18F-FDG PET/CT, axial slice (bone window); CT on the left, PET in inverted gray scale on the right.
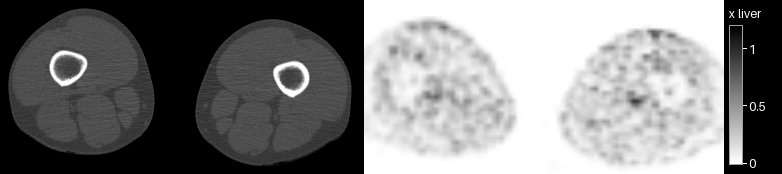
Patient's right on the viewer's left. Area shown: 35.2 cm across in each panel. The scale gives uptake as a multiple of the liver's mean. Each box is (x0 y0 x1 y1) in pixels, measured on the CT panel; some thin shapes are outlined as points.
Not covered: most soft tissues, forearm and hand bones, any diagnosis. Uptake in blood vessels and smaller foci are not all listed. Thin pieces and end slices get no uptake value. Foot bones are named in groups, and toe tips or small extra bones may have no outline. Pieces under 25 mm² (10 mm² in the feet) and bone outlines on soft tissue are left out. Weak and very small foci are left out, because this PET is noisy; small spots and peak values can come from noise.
Thighs.
On this slice:
- Left femur: (272 60 309 98); mean uptake 0.2 times the liver's
- Right femur: (49 49 87 87); mean uptake 0.2 times the liver's